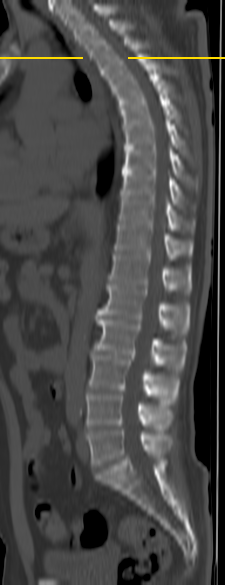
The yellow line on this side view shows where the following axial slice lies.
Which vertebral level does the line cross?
The line runs through the body of T3.
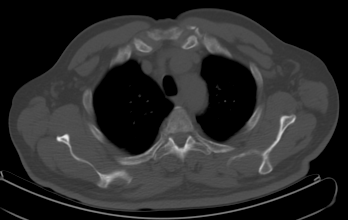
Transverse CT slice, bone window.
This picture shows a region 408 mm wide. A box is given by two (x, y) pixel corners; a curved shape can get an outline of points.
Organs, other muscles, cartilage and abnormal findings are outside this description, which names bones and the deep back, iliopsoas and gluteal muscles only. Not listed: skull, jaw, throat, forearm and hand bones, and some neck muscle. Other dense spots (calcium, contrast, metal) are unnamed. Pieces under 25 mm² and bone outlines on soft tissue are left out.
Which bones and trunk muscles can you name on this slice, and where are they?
Labeled structures:
T3: (166, 107)-(192, 133)
Part of T4: (154, 136)-(209, 159)
Left rib 1: (205, 40)-(230, 56)
Left rib 2: (251, 65)-(262, 85)
Left rib 3: (246, 108)-(260, 131)
Left rib 4: outline (195, 132) (205, 140) (215, 144) (226, 145) (232, 149) (224, 152) (212, 151) (208, 144) (202, 143) (196, 138)
Right rib 1: (110, 50)-(130, 69)
Right rib 2: (83, 90)-(91, 112)
Right rib 3: (90, 125)-(103, 142)
Right rib 4: outline (161, 136) (163, 143) (152, 157) (136, 164) (123, 165) (119, 162) (120, 158) (143, 154)
Sternum: (166, 26)-(189, 39) and (146, 30)-(161, 40)
Left clavicle: (181, 34)-(200, 48)
Right clavicle: (134, 37)-(151, 52)
Left scapula: outline (289, 113) (295, 119) (286, 127) (270, 154) (270, 171) (259, 171) (261, 157) (257, 153) (237, 156) (250, 149) (263, 150) (275, 138) (280, 116)
Right scapula: outline (63, 134) (69, 135) (73, 152) (90, 163) (98, 171) (109, 172) (124, 168) (129, 174) (130, 179) (128, 181) (117, 177) (104, 187) (98, 185) (96, 171) (88, 163) (74, 158) (68, 146) (57, 140) (57, 136)
Left paraspinal muscles: (187, 151)-(209, 170)
Right paraspinal muscles: (153, 155)-(179, 176)